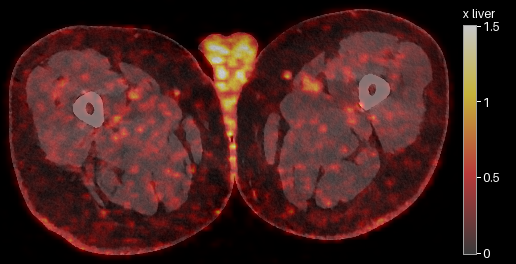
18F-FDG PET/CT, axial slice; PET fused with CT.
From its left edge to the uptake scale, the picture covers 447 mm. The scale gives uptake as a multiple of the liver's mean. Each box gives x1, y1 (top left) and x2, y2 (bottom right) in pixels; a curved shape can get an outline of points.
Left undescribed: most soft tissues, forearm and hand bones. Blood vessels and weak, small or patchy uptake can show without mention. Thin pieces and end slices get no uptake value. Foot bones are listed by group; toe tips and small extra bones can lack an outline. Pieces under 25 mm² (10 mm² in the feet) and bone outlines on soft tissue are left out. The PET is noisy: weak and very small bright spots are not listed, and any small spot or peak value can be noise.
The slice passes through the thighs.
Left femur x1=358 y1=72 x2=389 y2=109: mean uptake 0.1 times the liver's. Right femur x1=72 y1=90 x2=104 y2=126: mean uptake 0.2 times the liver's.
Focal uptake between the thighs, at x1=205 y1=36 x2=255 y2=91: peak above 1.5 times the liver's mean, the top of the scale.